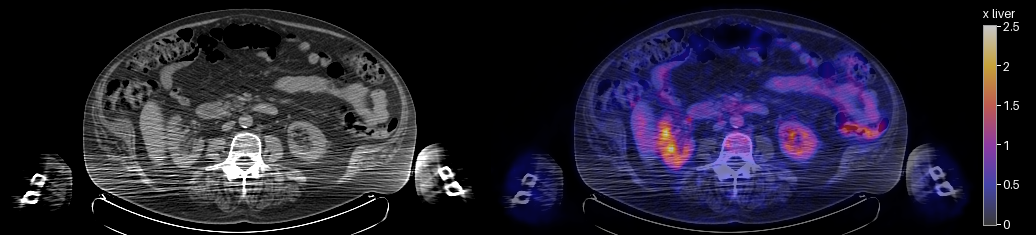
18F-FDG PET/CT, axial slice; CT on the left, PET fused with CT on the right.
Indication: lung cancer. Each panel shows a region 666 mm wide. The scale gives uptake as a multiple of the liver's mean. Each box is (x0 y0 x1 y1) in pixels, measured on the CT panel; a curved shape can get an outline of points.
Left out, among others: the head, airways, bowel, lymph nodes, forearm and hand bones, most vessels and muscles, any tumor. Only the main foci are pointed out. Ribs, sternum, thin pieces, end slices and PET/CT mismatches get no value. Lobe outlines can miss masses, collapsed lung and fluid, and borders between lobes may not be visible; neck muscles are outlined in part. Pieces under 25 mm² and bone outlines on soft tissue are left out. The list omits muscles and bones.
Abdomen.
Left kidney (287 121 326 160): mean uptake 1.2 times the liver's. Right kidney, (166 115 203 167), mean uptake 1.6 times the liver's. Liver (139 102 165 161): here 0.8 times the whole liver's mean. Pancreas at (223 100 241 110). The aorta is at (238 114 252 127), mean uptake 0.8 times the liver's. Inferior vena cava at (222 120 234 130).
On PET there is increased uptake at (172 129 176 136) and (177 145 183 151), in or next to the right kidney (brightest of these: peak over 2.5 x liver, where the scale ends).